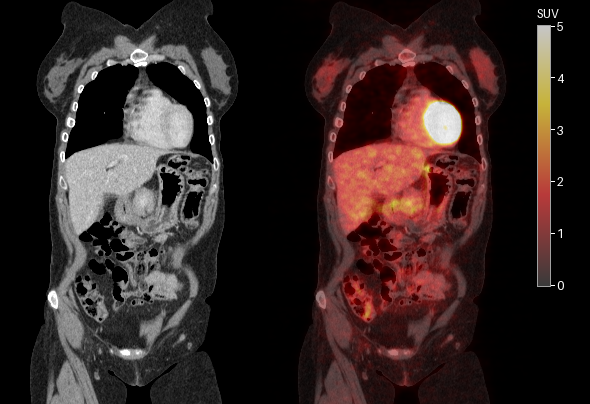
[18F]FDG PET/CT, coronal view; left: CT; right: fused PET/CT.
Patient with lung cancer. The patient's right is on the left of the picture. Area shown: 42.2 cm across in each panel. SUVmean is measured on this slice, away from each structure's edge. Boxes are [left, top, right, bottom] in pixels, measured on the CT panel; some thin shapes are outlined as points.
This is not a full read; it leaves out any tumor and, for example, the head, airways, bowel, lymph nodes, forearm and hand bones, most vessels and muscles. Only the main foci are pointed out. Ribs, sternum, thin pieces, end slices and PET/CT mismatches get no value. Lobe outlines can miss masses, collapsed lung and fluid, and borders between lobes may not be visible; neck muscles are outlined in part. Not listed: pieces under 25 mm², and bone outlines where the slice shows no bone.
The plane lies in the front part of the trunk.
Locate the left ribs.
At [177, 66, 183, 73] and [193, 80, 198, 88] and [203, 98, 208, 105] and [207, 116, 210, 124] and [209, 135, 212, 144] and [213, 158, 217, 169].
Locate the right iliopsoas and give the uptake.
At [61, 308, 81, 345]; SUVmean 0.7.
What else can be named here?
Right ventricle: [131, 89, 171, 148]; SUVmean 2.1
Left ventricle: [169, 109, 187, 144]; above SUV 5, the top of the scale
Pancreas: [132, 190, 153, 214]; SUVmean 2.4
Right middle lobe: [70, 89, 126, 138]; SUVmean 0.4
Portal and splenic vein: [108, 162, 116, 166]
Gallbladder: [98, 210, 102, 219]
Right ribs: [92, 72, 97, 78] and [78, 85, 83, 92] and [73, 102, 77, 110] and [68, 119, 74, 126] and [62, 132, 67, 141] and [60, 151, 64, 161] and [59, 177, 66, 187]
Right ilium: [48, 291, 56, 307]
Right upper lobe: [85, 65, 137, 92]; SUVmean 0.5
Right pubic bone near the pubic tubercle: [120, 350, 128, 354]
Stomach: [117, 164, 184, 233]; SUVmean 1.3
Left upper lobe: outline 160,63 168,63 175,67 198,91 204,106 206,135 210,154 201,154 191,148 191,141 195,132 195,118 189,107 160,86 154,84 148,77 148,67; SUVmean 0.4
Right lower lobe: [65, 134, 107, 156]; SUVmean 0.4
Liver: [65, 144, 168, 234]; SUVmean 2.0
Sternum: [130, 49, 146, 65]
Myocardium: [162, 104, 193, 148]; above SUV 5, the top of the scale
Left lower lobe: [204, 155, 212, 161]